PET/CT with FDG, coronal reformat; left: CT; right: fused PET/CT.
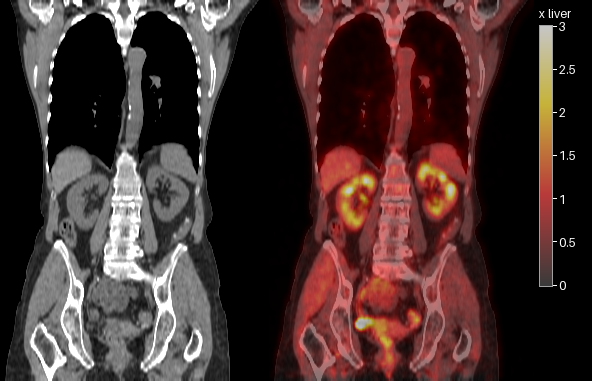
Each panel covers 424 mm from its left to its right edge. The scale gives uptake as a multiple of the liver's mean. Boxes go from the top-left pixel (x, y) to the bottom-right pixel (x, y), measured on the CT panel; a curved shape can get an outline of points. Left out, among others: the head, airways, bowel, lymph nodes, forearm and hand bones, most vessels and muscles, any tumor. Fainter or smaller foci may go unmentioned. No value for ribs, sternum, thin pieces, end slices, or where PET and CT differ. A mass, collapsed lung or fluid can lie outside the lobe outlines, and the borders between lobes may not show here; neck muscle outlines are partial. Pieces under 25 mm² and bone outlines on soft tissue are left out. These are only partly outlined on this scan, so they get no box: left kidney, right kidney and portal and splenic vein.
The plane lies in the middle of the trunk.
The liver is at (51, 150) to (91, 183) and outline (71, 175) (75, 175) (75, 177) (74, 178) (74, 180) (71, 180) (70, 181) (70, 183) (66, 183) (65, 184) (65, 186) (64, 186) (63, 187) (63, 189) (61, 189) (60, 190) (60, 193) (56, 193) (56, 190) (55, 189) (55, 187) (55, 189) (56, 190) (57, 190) (58, 189) (58, 187) (59, 187) (60, 186) (60, 181) (66, 181) (67, 180) (67, 178) (70, 178) (71, 177), here 1.0 times the whole liver's mean. Left lower lobe (139, 62) to (198, 171): mean uptake 0.3 times the liver's. The right lower lobe is at (48, 69) to (124, 165), mean uptake 0.3 times the liver's. Left upper lobe, (131, 12) to (195, 68), mean uptake 0.2 times the liver's. The right upper lobe is at (52, 16) to (121, 86), mean uptake 0.2 times the liver's. The spleen is at (160, 144) to (195, 180), mean uptake 0.9 times the liver's. Aorta (125, 47) to (146, 149): mean uptake 0.7 times the liver's. Pulmonary artery at (154, 78) to (159, 86). The left gluteus maximus is at (202, 309) to (208, 333). The left gluteus medius is at (173, 253) to (206, 327), mean uptake 0.6 times the liver's. The right gluteus medius is at (30, 250) to (63, 327), mean uptake 1.0 times the liver's. Left gluteus minimus at (173, 300) to (184, 324). The right gluteus minimus is at outline (64, 284) (67, 284) (66, 299) (58, 321) (55, 324) (44, 324) (45, 319) (49, 318) (55, 308). Left psoas (142, 187) to (155, 252): mean uptake 0.5 times the liver's. The left iliacus is at (158, 256) to (167, 271). Right psoas (91, 190) to (110, 252): mean uptake 0.6 times the liver's. Right iliacus: (71, 256) to (85, 280). Left ilium, acetabulum and ischium, outline (178, 244) (183, 244) (186, 247) (186, 252) (183, 252) (177, 259) (170, 278) (170, 302) (175, 315) (175, 327) (172, 336) (168, 340) (166, 352) (160, 361) (152, 364) (147, 371) (143, 371) (141, 362) (151, 352) (159, 311) (154, 296) (155, 281) (157, 278) (162, 278) (169, 268) (171, 256), mean uptake 0.6 times the liver's. Right ilium, acetabulum and ischium outline (56, 240) (61, 240) (61, 243) (66, 247) (74, 277) (82, 284) (83, 293) (80, 303) (81, 339) (83, 349) (93, 362) (91, 368) (85, 368) (85, 365) (81, 364) (75, 355) (72, 355) (68, 346) (69, 340) (61, 327) (61, 312) (67, 302) (70, 278) (63, 256) (58, 249) (54, 249): mean uptake 0.7 times the liver's. The sacrum is at (104, 262) to (152, 280), mean uptake 0.9 times the liver's. Left clavicle at (175, 0) to (186, 5). Right clavicle: (73, 0) to (80, 5). The left femur is at (184, 331) to (201, 361). Right femur, (31, 325) to (65, 380), mean uptake 0.3 times the liver's. Left humerus, (205, 0) to (229, 21), mean uptake 0.1 times the liver's. Right humerus (29, 0) to (52, 15): mean uptake 0.2 times the liver's. The left scapula is at (200, 6) to (215, 30) and (209, 59) to (215, 96) and (185, 0) to (194, 11), mean uptake 0.6 times the liver's. Right scapula: (39, 9) to (52, 24) and (34, 69) to (36, 86) and (64, 0) to (68, 5). The vertebrae (parts of 11 levels) are at (128, 0) to (131, 2) and (101, 0) to (118, 8) and (129, 0) to (145, 8) and (112, 9) to (115, 11) and (115, 9) to (136, 27) and (118, 28) to (131, 40) and (120, 41) to (129, 46) and (118, 153) to (131, 161) and (114, 162) to (137, 180) and (112, 184) to (141, 199) and (111, 203) to (140, 221) and (110, 222) to (138, 243) and (104, 244) to (142, 258), mean uptake 0.8 times the liver's. Right ribs at (72, 16) to (84, 24) and (107, 16) to (112, 18) and (59, 34) to (64, 43) and (53, 50) to (56, 55) and (51, 62) to (53, 68) and (48, 78) to (51, 86) and (48, 94) to (51, 102) and (48, 112) to (50, 121) and (45, 134) to (47, 146) and (46, 162) to (47, 171). Left ribs at (136, 12) to (144, 18) and (168, 16) to (179, 24) and (187, 34) to (191, 40) and (193, 47) to (196, 52) and (195, 56) to (199, 65) and (198, 69) to (200, 77) and (197, 87) to (200, 96) and (198, 106) to (200, 115) and (198, 125) to (200, 136) and (199, 153) to (201, 165) and (196, 187) to (198, 193).
Increased uptake in or close to the left kidney lies at (151, 166) to (164, 177), (170, 172) to (176, 180) and (177, 184) to (185, 199); highest among them: peak above 3 times the liver's mean, the top of the scale. On PET there is increased uptake at (74, 184) to (85, 196), (80, 212) to (89, 224) and (93, 175) to (103, 186), in or next to the right kidney (highest among them: peak above 3 times the liver's mean, the top of the scale).
Further areas of uptake in the abdomen or pelvis: (86, 319) to (105, 330) and (113, 337) to (120, 346); highest among them: peak above 3 times the liver's mean, the top of the scale.